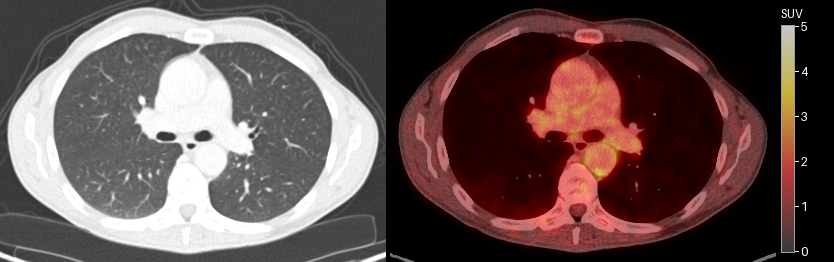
[18F]FDG PET/CT, transverse slice (lung window); left: CT; right: fused PET/CT.
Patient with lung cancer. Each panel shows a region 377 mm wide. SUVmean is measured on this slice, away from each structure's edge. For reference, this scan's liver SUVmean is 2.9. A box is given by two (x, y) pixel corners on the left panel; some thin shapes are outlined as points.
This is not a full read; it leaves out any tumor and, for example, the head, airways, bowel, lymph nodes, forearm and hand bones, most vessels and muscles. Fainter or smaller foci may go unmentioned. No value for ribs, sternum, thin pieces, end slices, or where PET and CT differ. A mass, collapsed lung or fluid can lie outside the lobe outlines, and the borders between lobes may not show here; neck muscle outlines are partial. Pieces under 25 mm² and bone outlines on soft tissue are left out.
Chest.
The left lower lobe is at (209, 153)-(320, 222), SUVmean 0.6, well below the liver. Right lower lobe, (61, 143)-(181, 218), SUVmean 0.7, well below the liver. The left upper lobe is at (199, 42)-(331, 170), SUVmean 0.5, well below the liver. Right upper lobe (53, 33)-(197, 161): SUVmean 0.5, well below the liver. The aorta is at (161, 60)-(205, 104) and (195, 142)-(226, 175), SUVmean 2.1, below the liver. Pulmonary artery outline (216, 76) (228, 85) (226, 115) (232, 127) (246, 140) (245, 149) (233, 149) (224, 144) (206, 125) (188, 130) (147, 129) (147, 122) (152, 117) (174, 113) (197, 103) (206, 93) (210, 79): SUVmean 2.1, below the liver. Left deep back muscles (190, 227)-(226, 246): SUVmean 1.0. Right deep back muscles, (149, 227)-(181, 246), SUVmean 1.1. The left scapula is at outline (358, 125) (360, 128) (359, 144) (349, 154) (340, 174) (330, 183) (331, 177) (346, 159) (350, 137). The right scapula is at outline (29, 114) (34, 121) (33, 135) (41, 150) (40, 162) (46, 176) (38, 167) (37, 149) (25, 133) (26, 120). Sternum: (185, 29)-(212, 43). Vertebrae (parts of two levels) at (176, 165)-(205, 187) and outline (172, 177) (175, 177) (175, 185) (181, 188) (177, 191) (179, 196) (197, 196) (205, 188) (205, 195) (200, 197) (201, 215) (221, 230) (192, 221) (198, 210) (192, 201) (178, 205) (183, 221) (153, 229) (156, 222) (168, 219) (175, 212) (176, 199) (169, 190) and (182, 227)-(189, 241). Right ribs at (93, 28)-(128, 49) and (50, 71)-(68, 102) and (49, 139)-(58, 170) and (64, 185)-(83, 212) and outline (168, 199) (171, 201) (170, 212) (143, 229) (121, 229) (107, 226) (102, 221) (144, 219) (157, 213). The left ribs are at (273, 48)-(308, 72) and (324, 93)-(337, 118) and (326, 143)-(335, 172) and (290, 193)-(314, 218) and outline (207, 199) (211, 207) (223, 217) (242, 223) (258, 223) (269, 229) (233, 232) (204, 213) (203, 205).